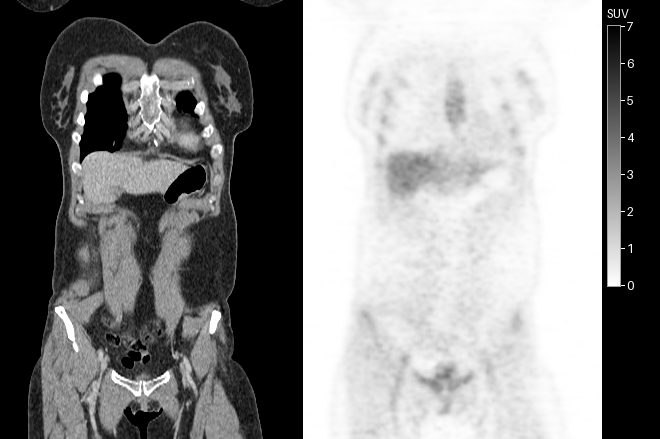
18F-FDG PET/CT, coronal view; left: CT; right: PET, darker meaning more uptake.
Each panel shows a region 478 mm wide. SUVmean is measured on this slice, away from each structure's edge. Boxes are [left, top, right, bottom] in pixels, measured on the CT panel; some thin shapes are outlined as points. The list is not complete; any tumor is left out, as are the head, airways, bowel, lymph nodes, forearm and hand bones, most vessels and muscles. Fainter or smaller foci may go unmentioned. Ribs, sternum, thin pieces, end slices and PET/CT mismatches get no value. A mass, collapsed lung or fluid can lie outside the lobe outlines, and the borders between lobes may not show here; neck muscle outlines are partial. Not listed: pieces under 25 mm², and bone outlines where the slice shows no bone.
The plane lies in the front part of the trunk.
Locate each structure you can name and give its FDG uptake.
On this slice:
- Urinary bladder: [136, 373, 149, 380]
- Liver: [82, 150, 186, 203]; SUVmean 2.3
- Right lower lobe: [80, 143, 95, 158]
- Right middle lobe: [81, 98, 125, 151]; SUVmean 0.5
- Left upper lobe: [176, 92, 195, 113]
- Right upper lobe: [88, 75, 120, 100]
- Stomach: [163, 165, 206, 203]; SUVmean 0.4
- Right ventricle: [177, 126, 197, 149]
- Left external iliac or femoral artery: [182, 356, 190, 372]
- Right external iliac or femoral artery: [98, 349, 102, 361]
- Left femoral vein: [180, 364, 186, 380]
- Right external iliac or femoral vein: [100, 358, 106, 374]
- Right gluteus minimus: [59, 321, 67, 354]
- Left iliopsoas: [192, 323, 209, 376]; SUVmean 1.0
- Right iliopsoas: [74, 328, 97, 391]; SUVmean 1.1
- Left pubic bone: [143, 371, 169, 395]; SUVmean 2.5
- Left ilium: [210, 310, 219, 333]; SUVmean 1.7
- Right pubic bone: outline 113,370 124,379 141,383 139,385 141,388 139,395 135,395 124,385 114,382 111,378; SUVmean 2.7
- Right ilium: outline 57,306 63,308 71,323 73,328 73,340 69,339 66,326 55,310 and [73, 343, 76, 350]; SUVmean 1.7
- Sternum: [139, 75, 161, 130]
- Right ribs: [95, 75, 101, 85] and [81, 92, 87, 102] and [77, 114, 84, 125] and [73, 133, 79, 142] and [73, 163, 79, 170]
- Left ribs: [196, 103, 203, 113] and [203, 126, 212, 136] and [217, 144, 220, 153]